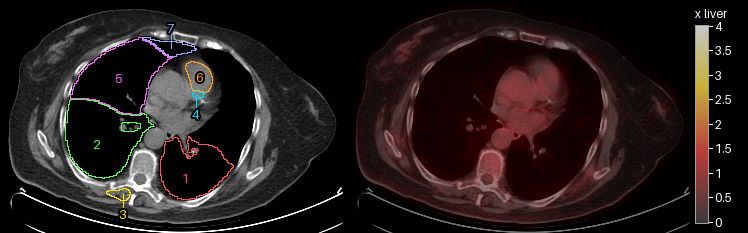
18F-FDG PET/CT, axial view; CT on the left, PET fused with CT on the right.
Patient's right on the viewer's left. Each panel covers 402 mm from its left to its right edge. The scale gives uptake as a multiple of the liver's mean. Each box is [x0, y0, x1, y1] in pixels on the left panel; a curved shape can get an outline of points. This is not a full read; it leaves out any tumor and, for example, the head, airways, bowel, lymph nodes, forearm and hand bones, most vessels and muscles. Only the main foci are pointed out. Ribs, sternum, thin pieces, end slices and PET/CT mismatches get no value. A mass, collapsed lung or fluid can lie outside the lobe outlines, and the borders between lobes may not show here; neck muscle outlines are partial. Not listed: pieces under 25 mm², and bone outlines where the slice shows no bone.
The slice passes through the chest.
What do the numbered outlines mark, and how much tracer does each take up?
1: left lower lobe, mean uptake 0.3 times the liver's
2: right lower lobe, mean uptake 0.3 times the liver's
3: right deep back muscles
4: pulmonary artery
5: right middle lobe, mean uptake 0.2 times the liver's
6: right ventricular outflow tract at its junction with the pulmonary artery, mean uptake 0.6 times the liver's
7: right upper lobe
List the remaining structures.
Left upper lobe: [190, 49, 255, 164]; mean uptake 0.2 times the liver's
Left atrium: [157, 106, 189, 130]; mean uptake 0.7 times the liver's
Right atrium: [149, 74, 159, 92]
Aorta: [159, 71, 187, 102] and [143, 127, 164, 148]; mean uptake 0.8 times the liver's
Left deep back muscles: [136, 194, 164, 209]
Left scapula: [247, 168, 261, 178]
Right scapula: [37, 131, 53, 156]
Sternum: [172, 31, 198, 44]
Vertebrae (parts of two levels): outline 138,151 148,151 155,158 154,172 149,184 157,193 158,201 146,191 127,185 112,188 116,182 129,177 132,158 and [130, 194, 135, 204]; mean uptake 0.8 times the liver's
Right ribs: [101, 40, 125, 52] and [74, 61, 87, 75] and [64, 83, 71, 97] and [60, 109, 65, 134] and outline 68,157 83,174 92,180 101,183 114,183 111,186 108,184 98,185 80,179 69,164
Left ribs: [232, 51, 249, 71] and [255, 90, 260, 106] and [252, 119, 258, 135] and [237, 143, 249, 168] and outline 217,188 210,197 194,206 181,205 161,198 159,195 161,193 165,197 183,203 199,199